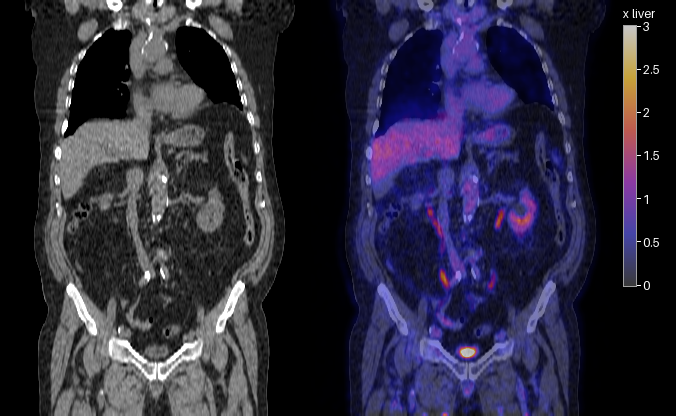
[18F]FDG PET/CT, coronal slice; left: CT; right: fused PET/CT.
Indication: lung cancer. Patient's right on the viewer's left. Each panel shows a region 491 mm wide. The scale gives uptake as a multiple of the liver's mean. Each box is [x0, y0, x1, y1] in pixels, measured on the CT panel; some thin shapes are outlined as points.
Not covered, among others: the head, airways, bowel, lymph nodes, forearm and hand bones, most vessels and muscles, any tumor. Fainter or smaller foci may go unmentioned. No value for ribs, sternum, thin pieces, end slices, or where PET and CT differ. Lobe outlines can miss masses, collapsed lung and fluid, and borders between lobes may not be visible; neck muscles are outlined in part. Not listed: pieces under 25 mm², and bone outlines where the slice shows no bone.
The plane lies in the middle of the trunk.
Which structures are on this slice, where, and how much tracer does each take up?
| Structure | Location | Uptake |
|---|---|---|
| left adrenal gland | [177, 163, 183, 174] | - |
| urinary bladder | [145, 347, 168, 356] | peak above 3 times the liver's mean, the top of the scale |
| left kidney | [196, 188, 223, 234] | mean uptake 1.0 times the liver's |
| right kidney | [99, 194, 112, 212] | - |
| liver | [59, 122, 148, 199] | here 1.0 times the whole liver's mean |
| left lower lobe | [226, 100, 242, 108] | - |
| right lower lobe | outline 87,103 103,103 106,109 119,109 119,112 124,113 124,115 121,118 106,118 105,115 86,118 85,121 81,121 80,124 76,125 72,133 67,133 66,137 64,137 64,131 67,130 67,125 70,121 70,113 76,113 77,109 86,106 | mean uptake 0.5 times the liver's |
| right middle lobe | [70, 81, 128, 112] | mean uptake 0.3 times the liver's |
| left upper lobe | [177, 28, 239, 102] | mean uptake 0.2 times the liver's |
| right upper lobe | [74, 31, 129, 87] | mean uptake 0.2 times the liver's |
| pancreas | [184, 153, 206, 162] | - |
| spleen | [243, 156, 246, 162] | - |
| stomach | [166, 125, 203, 146] | mean uptake 0.7 times the liver's |
| left thyroid lobe | [154, 9, 165, 21] | - |
| right thyroid lobe | [139, 9, 153, 21] | - |
| myocardium | outline 186,81 190,81 191,84 198,84 202,91 203,99 198,108 195,109 195,112 189,115 188,118 171,118 171,113 184,113 185,109 193,102 193,91 182,90 180,87 180,84 185,84 | mean uptake 0.6 times the liver's |
| left atrium | [152, 84, 177, 112] | mean uptake 0.7 times the liver's |
| right atrium | [133, 91, 151, 115] | mean uptake 0.8 times the liver's |
| left ventricle | [171, 88, 193, 112] | mean uptake 0.8 times the liver's |
| aorta | [151, 172, 167, 221] and [142, 34, 165, 62] | mean uptake 0.8 times the liver's |
| left common iliac artery | [160, 263, 168, 281] | - |
| left external iliac or femoral artery | [189, 328, 193, 334] | - |
| right iliac artery | [138, 272, 149, 287] | - |
| right external iliac or femoral artery | [118, 325, 123, 334] | - |
| left external iliac or femoral vein | [183, 335, 192, 343] | - |
| left common iliac vein | [152, 269, 153, 277] | - |
| right external iliac or femoral vein | [120, 328, 129, 340] | - |
| inferior vena cava | [127, 169, 147, 265] and [131, 116, 151, 133] | mean uptake 0.8 times the liver's |
| portal and splenic vein | [174, 153, 182, 159] and [121, 153, 129, 159] | - |
| pulmonary artery | [152, 59, 171, 74] | mean uptake 0.7 times the liver's |
| left gluteus minimus | [234, 300, 242, 315] | - |
| right gluteus minimus | [68, 303, 77, 327] | - |
| left iliopsoas | [197, 291, 230, 371] | mean uptake 0.3 times the liver's |
| right iliopsoas | [85, 300, 114, 346] and [84, 353, 99, 377] | mean uptake 0.3 times the liver's |
| left pubic bone | outline 195,341 200,341 200,356 196,356 195,359 182,359 168,372 163,381 159,381 158,363 165,363 170,357 174,357 175,353 185,344 194,344 | mean uptake 0.3 times the liver's |
| left ilium | outline 237,282 242,282 244,285 242,293 239,294 234,303 233,312 225,319 222,331 216,331 218,319 225,312 229,297 | mean uptake 0.4 times the liver's |
| right acetabulum and pubic bone | outline 113,338 117,338 118,341 126,341 138,353 139,357 143,357 148,363 154,363 155,377 153,381 149,381 147,375 134,362 121,362 120,359 112,359 109,352 109,341 112,341 | mean uptake 0.6 times the liver's |
| right ilium | outline 68,285 74,285 76,288 85,307 85,312 90,319 93,319 96,334 91,334 88,331 85,322 78,315 74,300 67,293 | mean uptake 0.5 times the liver's |
| left clavicle | [187, 0, 200, 8] | - |
| right clavicle | [107, 0, 121, 12] | - |
| right ribs | [114, 22, 124, 27] and [95, 34, 100, 40] and [79, 50, 85, 58] and [70, 66, 76, 74] and [69, 81, 73, 90] and [66, 97, 69, 108] and [62, 122, 66, 133] and [55, 147, 60, 159] and [55, 175, 58, 184] | - |
| left ribs | [186, 19, 199, 27] and [209, 31, 214, 37] and [223, 44, 230, 55] and [232, 63, 236, 71] and [237, 81, 241, 90] and [241, 97, 246, 105] and [248, 113, 253, 124] and [255, 144, 258, 152] and [256, 172, 261, 180] | - |